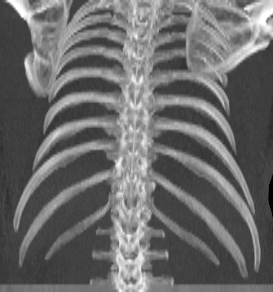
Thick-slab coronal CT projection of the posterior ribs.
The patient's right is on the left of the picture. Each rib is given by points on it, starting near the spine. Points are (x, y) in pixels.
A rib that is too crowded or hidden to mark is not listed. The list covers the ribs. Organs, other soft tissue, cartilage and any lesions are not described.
Right 3rd rib: (116, 8) (71, 23)
Left 3rd rib: (174, 8)
Right 4th rib: (114, 20) (93, 19) (70, 33)
Left 4th rib: (172, 20)
Right 5th rib: (112, 35) (91, 34) (69, 43)
Left 5th rib: (170, 37)
Right 6th rib: (109, 51) (88, 50) (67, 58)
Left 6th rib: (167, 54)
Right 7th rib: (107, 73) (87, 71) (66, 78)
Left 7th rib: (166, 76) (187, 75) (207, 85)
Right 8th rib: (107, 99) (86, 96) (65, 103)
Left 8th rib: (165, 100) (186, 101) (206, 109)
Right 9th rib: (105, 123) (84, 124) (63, 131)
Left 9th rib: (164, 124) (184, 128) (204, 137)
Right 10th rib: (104, 145) (83, 149) (62, 158)
Left 10th rib: (162, 149) (183, 158) (203, 169)
Right 11th rib: (103, 175) (81, 186) (60, 198)
Left 11th rib: (161, 180) (181, 194) (201, 210)
Right 12th rib: (101, 211) (80, 226) (59, 242)
Left 12th rib: (159, 215) (180, 231) (201, 246)